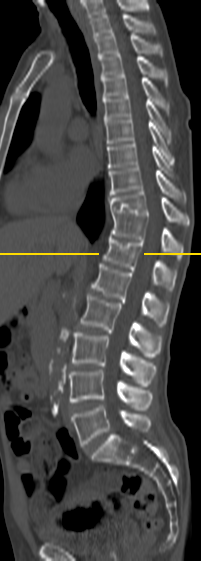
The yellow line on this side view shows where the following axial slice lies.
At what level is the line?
The line crosses the T12 vertebral body.
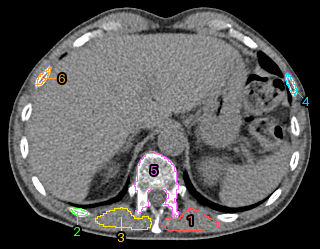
Axial CT, soft-tissue window.
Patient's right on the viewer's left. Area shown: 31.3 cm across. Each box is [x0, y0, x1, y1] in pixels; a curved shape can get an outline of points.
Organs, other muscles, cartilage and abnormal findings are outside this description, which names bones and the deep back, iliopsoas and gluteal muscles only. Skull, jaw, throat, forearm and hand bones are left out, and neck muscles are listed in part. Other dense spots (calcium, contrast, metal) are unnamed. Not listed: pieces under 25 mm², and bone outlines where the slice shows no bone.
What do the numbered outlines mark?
1: left deep back muscles
2: right 11th rib
3: right deep back muscles
4: left 7th rib
5: T12 vertebra
6: right 7th rib
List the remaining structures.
Part of T11: [152, 218, 159, 232]
Left 8th rib: [291, 118, 298, 133]
Left 9th rib: [291, 151, 298, 169]
Left 10th rib: [266, 188, 281, 204]
Left 11th rib: [219, 215, 238, 220]
Left 12th rib: [180, 187, 184, 194]
Right 8th rib: [23, 104, 30, 120]
Right 9th rib: [22, 138, 27, 157]
Right 10th rib: [32, 176, 44, 193]